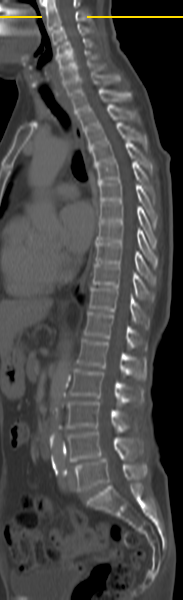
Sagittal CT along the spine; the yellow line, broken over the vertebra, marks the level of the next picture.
The slice is at C2.
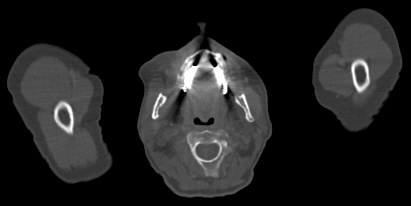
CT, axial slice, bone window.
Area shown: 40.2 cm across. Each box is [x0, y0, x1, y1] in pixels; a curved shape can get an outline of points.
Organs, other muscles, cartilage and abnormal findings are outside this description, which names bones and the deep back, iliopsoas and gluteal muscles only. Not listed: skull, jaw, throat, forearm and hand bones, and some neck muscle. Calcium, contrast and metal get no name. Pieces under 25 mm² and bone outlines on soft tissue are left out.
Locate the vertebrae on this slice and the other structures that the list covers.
C2 vertebra: [187, 129, 228, 176]. The left humerus is at [351, 57, 369, 93]. The right humerus is at [53, 99, 74, 135].